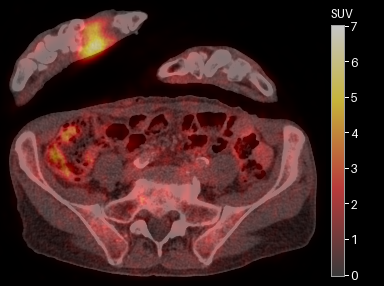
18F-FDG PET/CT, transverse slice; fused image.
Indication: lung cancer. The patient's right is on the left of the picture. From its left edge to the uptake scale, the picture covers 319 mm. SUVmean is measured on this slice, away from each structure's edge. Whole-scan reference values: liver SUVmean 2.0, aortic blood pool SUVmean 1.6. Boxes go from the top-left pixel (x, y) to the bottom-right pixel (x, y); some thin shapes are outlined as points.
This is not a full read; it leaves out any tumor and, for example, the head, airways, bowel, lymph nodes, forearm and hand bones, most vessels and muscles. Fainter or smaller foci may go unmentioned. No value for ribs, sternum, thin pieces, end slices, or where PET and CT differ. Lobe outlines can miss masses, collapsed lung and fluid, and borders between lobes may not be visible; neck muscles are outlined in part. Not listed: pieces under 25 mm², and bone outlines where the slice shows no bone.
Pelvis.
[{"structure": "left iliac artery", "location": "(196, 157) to (209, 167)"}, {"structure": "right iliac artery", "location": "(133, 153) to (152, 167)"}, {"structure": "left iliac vein", "location": "(182, 163) to (207, 182)"}, {"structure": "right iliac vein", "location": "(122, 165) to (138, 181)"}, {"structure": "left deep back muscles", "location": "(164, 240) to (194, 267)", "uptake": "SUVmean 0.8"}, {"structure": "right deep back muscles", "location": "(127, 237) to (154, 266)", "uptake": "SUVmean 0.8"}, {"structure": "left gluteus maximus", "location": "(222, 236) to (261, 255)", "uptake": "SUVmean 0.6"}, {"structure": "right gluteus maximus", "location": "(70, 237) to (98, 253)"}, {"structure": "left gluteus medius", "location": "outline (305, 170) (311, 176) (311, 187) (297, 212) (243, 238) (236, 238) (235, 234) (248, 217) (265, 203) (291, 190)", "uptake": "SUVmean 0.6"}, {"structure": "right gluteus medius", "location": "outline (19, 174) (26, 176) (50, 199) (80, 220) (90, 238) (74, 235) (51, 224) (25, 192)", "uptake": "SUVmean 0.7"}, {"structure": "left iliacus", "location": "outline (278, 163) (277, 181) (271, 189) (241, 204) (225, 201) (228, 194) (243, 191) (252, 183) (264, 179)", "uptake": "SUVmean 0.8"}, {"structure": "left psoas", "location": "(207, 154) to (238, 185)", "uptake": "SUVmean 0.8"}, {"structure": "right psoas", "location": "(93, 154) to (123, 185)", "uptake": "SUVmean 0.8"}, {"structure": "right iliacus", "location": "outline (47, 173) (65, 188) (80, 188) (98, 194) (100, 198) (92, 202) (68, 198) (51, 185)", "uptake": "SUVmean 0.9"}, {"structure": "left ilium", "location": "outline (284, 125) (295, 126) (304, 137) (297, 159) (297, 176) (283, 190) (247, 213) (205, 266) (193, 250) (196, 239) (219, 221) (225, 206) (249, 205) (278, 181) (284, 150)", "uptake": "SUVmean 1.4"}, {"structure": "right ilium", "location": "outline (25, 130) (35, 134) (38, 164) (52, 189) (70, 202) (98, 205) (103, 218) (123, 237) (126, 252) (121, 262) (110, 264) (105, 251) (81, 217) (22, 169) (16, 140)", "uptake": "SUVmean 1.4"}, {"structure": "sacrum", "location": "(101, 179) to (220, 255)", "uptake": "SUVmean 1.5"}]
Focal uptake in or next to an elbow, forearm or hand, at (81, 26) to (105, 56): peak SUV 6.0 in this picture.